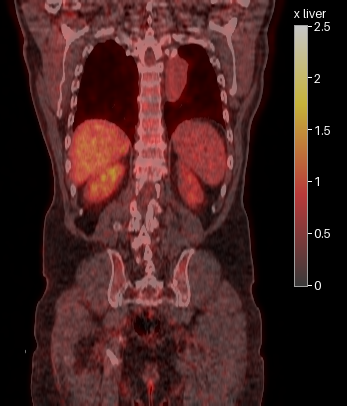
PET/CT with FDG, coronal view; PET fused with CT.
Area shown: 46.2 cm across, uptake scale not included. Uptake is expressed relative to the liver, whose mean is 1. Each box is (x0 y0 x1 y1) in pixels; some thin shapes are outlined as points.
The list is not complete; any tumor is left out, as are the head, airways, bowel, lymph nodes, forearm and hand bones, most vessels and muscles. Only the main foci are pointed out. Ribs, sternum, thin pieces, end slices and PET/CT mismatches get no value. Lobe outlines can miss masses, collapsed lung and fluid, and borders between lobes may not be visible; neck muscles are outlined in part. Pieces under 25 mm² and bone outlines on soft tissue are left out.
The plane lies in the back part of the trunk.
On this slice:
- Left kidney: (176 162 202 208); about 0.8 x liver
- Right kidney: (83 166 124 202); about 1.1 x liver
- Liver: (70 119 129 183); mean uptake on this slice 1.1 times the whole liver's mean
- Lower lobe of the left lung: (164 44 223 136); about 0.3 x liver
- Lower lobe of the right lung: (73 59 137 143); about 0.3 x liver
- Upper lobe of the left lung: (194 44 198 46)
- Upper lobe of the right lung: (83 41 132 77); about 0.3 x liver
- Spleen: (173 122 225 183); about 0.7 x liver
- Aorta: (165 56 187 102); about 0.7 x liver
- Left paraspinal muscles: (154 219 186 271) and (153 0 173 36); about 0.3 x liver
- Right paraspinal muscles: (127 3 145 36) and (118 247 140 274); about 0.4 x liver
- Left gluteus maximus: (181 287 244 405); about 0.2 x liver
- Right gluteus maximus: (54 290 96 405); about 0.3 x liver
- Left gluteus medius: (189 253 219 299); about 0.2 x liver
- Right gluteus medius: (76 253 109 302); about 0.2 x liver
- Right psoas muscle: (116 184 131 218)
- Left iliac bone: (173 250 193 305); about 0.5 x liver
- Right iliac bone: (108 250 125 305); about 0.5 x liver
- Right ischium: (106 350 118 364)
- Sacrum: (119 272 178 305); about 0.4 x liver
- Left clavicle: (211 0 231 2)
- Right clavicle: (63 0 79 8)
- Left scapula: outline 230,19 235,19 235,27 230,37 234,56 235,93 230,93 230,87 233,83 233,56 228,46 227,37 220,30 213,30 210,27 210,25 219,25 221,28 and (235 0 248 8); about 0.4 x liver
- Right scapula: outline 61,25 66,25 66,27 71,28 72,31 82,31 83,28 87,28 87,30 82,34 82,36 77,36 76,40 73,40 66,50 66,55 63,62 64,77 63,83 60,87 61,111 60,115 57,115 60,96 60,84 63,77 63,59 66,46 66,41 61,30 and (45 0 61 11); about 0.4 x liver
- Vertebrae (parts of 17 levels): (146 3 150 11) and (148 16 150 24) and (146 28 153 40) and (130 34 169 49) and (138 47 147 68) and (154 50 161 58) and (152 62 157 68) and (141 69 159 83) and (139 84 159 99) and (140 100 160 115) and (139 116 161 130) and (138 131 163 146) and (138 147 164 161) and (136 162 164 180) and (135 181 142 193) and (155 184 158 196) and (130 200 139 227) and (146 200 161 230) and (127 219 134 230) and (154 219 157 227) and (114 222 120 230) and (134 228 150 246) and (143 247 151 258) and (146 262 153 271); about 0.7 x liver
- Right ribs: (95 28 112 36) and (116 37 128 43) and (83 47 92 55) and (127 47 137 55) and (138 62 140 71) and (75 66 81 74) and (72 81 78 93) and (71 97 76 108) and (68 116 73 127) and (65 137 69 149) and (66 159 69 171) and (71 184 74 196)
- Left ribs: (189 28 192 30) and (175 34 192 43) and (199 41 213 49) and (165 47 176 55) and (211 56 219 68) and (218 75 224 86) and (221 91 226 102) and (223 109 227 121) and (227 131 232 143) and (228 156 232 168) and (221 184 225 196) and (212 206 214 211)